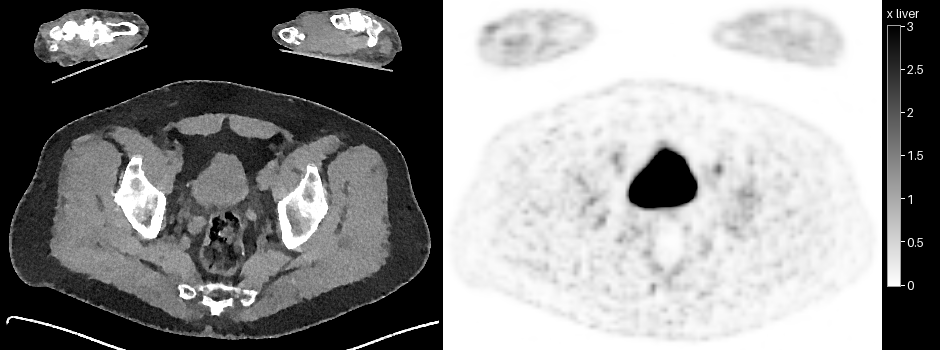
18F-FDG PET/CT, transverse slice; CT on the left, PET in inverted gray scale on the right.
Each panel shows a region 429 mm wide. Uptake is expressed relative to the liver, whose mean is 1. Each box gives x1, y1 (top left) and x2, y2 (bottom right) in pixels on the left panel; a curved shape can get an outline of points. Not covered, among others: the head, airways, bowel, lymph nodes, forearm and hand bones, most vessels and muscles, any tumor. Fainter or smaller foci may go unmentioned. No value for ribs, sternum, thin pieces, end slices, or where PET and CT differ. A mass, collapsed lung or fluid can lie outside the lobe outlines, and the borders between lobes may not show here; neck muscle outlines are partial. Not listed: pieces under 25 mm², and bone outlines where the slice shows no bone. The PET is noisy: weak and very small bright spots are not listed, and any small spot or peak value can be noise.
The slice passes through the pelvis.
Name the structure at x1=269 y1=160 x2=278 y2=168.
Left external iliac artery.
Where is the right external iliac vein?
At x1=172 y1=157 x2=181 y2=171.
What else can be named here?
Right gluteus minimus: x1=96 y1=152 x2=129 y2=228; mean uptake 0.3 times the liver's
Right gluteus maximus: outline 62,217 93,245 117,252 168,278 180,298 180,311 165,310 132,291 62,261 55,247 56,226; mean uptake 0.3 times the liver's
Left gluteus minimus: x1=313 y1=160 x2=345 y2=240; mean uptake 0.3 times the liver's
Right ilium: x1=114 y1=157 x2=166 y2=238; mean uptake 0.5 times the liver's
Left iliopsoas: x1=270 y1=141 x2=325 y2=196; mean uptake 0.3 times the liver's
Sacrum: x1=202 y1=285 x2=256 y2=315 and x1=179 y1=285 x2=196 y2=298; mean uptake 0.3 times the liver's
Right external iliac artery: x1=167 y1=151 x2=175 y2=157
Urinary bladder: x1=191 y1=153 x2=250 y2=206; peak above 3 times the liver's mean, the top of the scale
Left external iliac vein: x1=258 y1=166 x2=274 y2=190; mean uptake 0.6 times the liver's
Left gluteus medius: x1=302 y1=158 x2=383 y2=261; mean uptake 0.2 times the liver's
Left ilium and acetabulum: x1=277 y1=165 x2=328 y2=249; mean uptake 0.6 times the liver's
Right iliopsoas: x1=124 y1=135 x2=171 y2=188; mean uptake 0.3 times the liver's
Right gluteus medius: x1=62 y1=146 x2=107 y2=240 and x1=125 y1=246 x2=134 y2=250; mean uptake 0.3 times the liver's
Left gluteus maximus: outline 382,232 385,257 377,267 302,297 274,313 258,316 253,310 256,300 282,278 305,266 334,260; mean uptake 0.2 times the liver's